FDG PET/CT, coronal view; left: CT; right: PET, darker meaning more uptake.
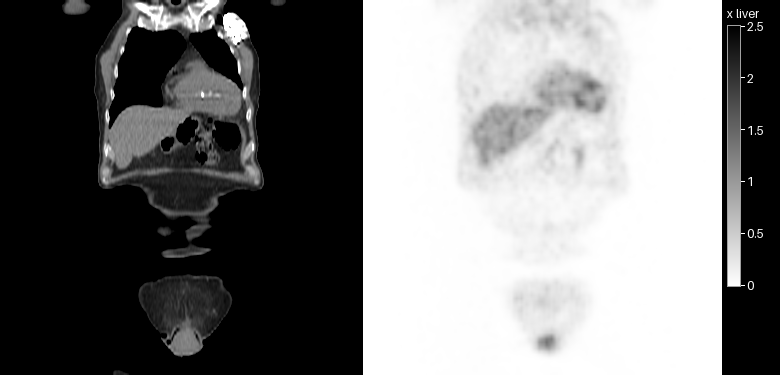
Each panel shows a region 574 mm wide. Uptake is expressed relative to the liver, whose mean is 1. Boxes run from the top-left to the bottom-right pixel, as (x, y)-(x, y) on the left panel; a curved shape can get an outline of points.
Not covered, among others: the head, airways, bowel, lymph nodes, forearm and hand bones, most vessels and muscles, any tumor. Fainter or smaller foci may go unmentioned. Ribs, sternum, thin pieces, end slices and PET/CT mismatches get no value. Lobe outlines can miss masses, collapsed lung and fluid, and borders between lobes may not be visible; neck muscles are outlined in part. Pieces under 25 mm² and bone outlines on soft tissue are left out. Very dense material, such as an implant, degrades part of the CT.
The plane lies in the front part of the trunk.
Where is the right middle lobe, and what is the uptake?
At (109, 69)-(167, 124); mean uptake 0.2 times the liver's.
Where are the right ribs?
At (127, 28)-(130, 33) and (121, 47)-(123, 52) and (115, 66)-(117, 77) and (111, 91)-(114, 99) and (106, 109)-(108, 121) and (104, 144)-(108, 155).
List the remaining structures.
Right upper lobe: (119, 28)-(184, 71); mean uptake 0.2 times the liver's
Left thyroid lobe: (181, 0)-(185, 5)
Left ventricle: (213, 81)-(236, 111); mean uptake 0.9 times the liver's
Sternum: (156, 12)-(197, 30)
Stomach: (160, 116)-(201, 152); mean uptake 0.3 times the liver's
Right ventricle: (171, 59)-(215, 111); mean uptake 0.8 times the liver's
Left ribs: (218, 31)-(222, 36) and (230, 47)-(232, 52) and (238, 62)-(240, 74) and (243, 87)-(245, 99) and (247, 109)-(249, 121) and (251, 144)-(254, 149)
Left upper lobe: (191, 31)-(242, 86); mean uptake 0.2 times the liver's
Right thyroid lobe: (167, 0)-(171, 5)
Left clavicle: (188, 0)-(217, 21); mean uptake 0.5 times the liver's
Myocardium: (204, 75)-(240, 115)
Liver: (109, 106)-(188, 168); mean uptake on this slice 0.9 times the whole liver's mean
Right clavicle: (138, 3)-(162, 21); mean uptake 0.5 times the liver's